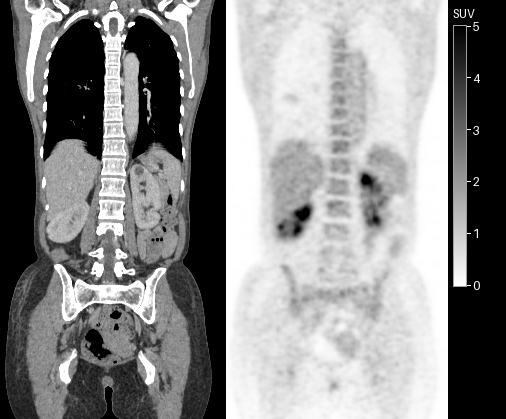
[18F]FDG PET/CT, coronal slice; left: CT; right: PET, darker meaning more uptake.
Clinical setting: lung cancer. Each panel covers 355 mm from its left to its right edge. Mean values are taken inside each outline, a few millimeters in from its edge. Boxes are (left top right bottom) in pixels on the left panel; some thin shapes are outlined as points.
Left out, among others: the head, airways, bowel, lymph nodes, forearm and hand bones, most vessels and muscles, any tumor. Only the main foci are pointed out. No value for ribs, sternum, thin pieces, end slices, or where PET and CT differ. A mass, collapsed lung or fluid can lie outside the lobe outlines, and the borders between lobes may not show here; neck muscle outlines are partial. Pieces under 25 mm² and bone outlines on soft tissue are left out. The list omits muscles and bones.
The plane lies in the back part of the trunk.
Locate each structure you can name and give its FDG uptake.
On this slice:
- Right adrenal gland: (95 174 96 182)
- Left kidney: (130 164 160 228); SUVmean about 2.8, above the liver
- Right kidney: (46 202 89 242); SUVmean about 3.4, well above the liver
- Liver: (45 139 97 219); SUVmean about 1.7
- Left lower lobe: (132 70 181 159) and (141 97 145 110); SUVmean about 0.3, well below the liver
- Right lower lobe: (43 61 103 158) and (98 139 100 143); SUVmean about 0.4, well below the liver
- Left upper lobe: (124 16 179 84); SUVmean about 0.3, well below the liver
- Right upper lobe: (48 19 102 71); SUVmean about 0.3, well below the liver
- Spleen: (151 147 180 196); SUVmean about 1.6, similar to the liver
- Stomach: (140 151 159 163)
- Aorta: (123 53 138 140); SUVmean about 1.3, below the liver
Increased uptake in or close to the left kidney lies at (135 174 146 186) and (146 215 151 222); brightest of these: peak over SUV 5, where the scale ends. Increased uptake in or close to the right kidney lies at (53 225 56 228) and (68 206 83 234); highest among them: peak over SUV 5, where the scale ends.